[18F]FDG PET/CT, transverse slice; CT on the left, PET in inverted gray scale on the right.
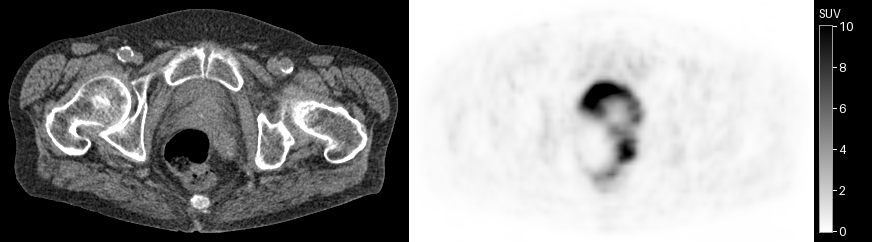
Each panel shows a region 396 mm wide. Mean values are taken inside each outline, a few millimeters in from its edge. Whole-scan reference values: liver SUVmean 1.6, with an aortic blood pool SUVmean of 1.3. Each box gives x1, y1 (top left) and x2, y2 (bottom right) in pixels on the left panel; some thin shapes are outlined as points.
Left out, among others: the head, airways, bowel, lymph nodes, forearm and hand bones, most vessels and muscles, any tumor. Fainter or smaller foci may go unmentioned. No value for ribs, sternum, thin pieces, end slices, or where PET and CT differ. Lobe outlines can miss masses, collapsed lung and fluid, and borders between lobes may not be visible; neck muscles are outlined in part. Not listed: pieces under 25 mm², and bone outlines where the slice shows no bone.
Pelvis.
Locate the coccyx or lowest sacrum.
At x1=190 y1=195 x2=209 y2=211.
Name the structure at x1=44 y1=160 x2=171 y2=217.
Right gluteus maximus, SUVmean 0.4.
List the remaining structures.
Right femoral artery: x1=116 y1=47 x2=132 y2=62
Right pubic bone: x1=163 y1=47 x2=205 y2=85; SUVmean 1.4
Left femoral artery: x1=280 y1=58 x2=292 y2=73
Right femoral vein: x1=132 y1=52 x2=142 y2=63
Right iliopsoas: x1=84 y1=55 x2=117 y2=70; SUVmean 0.7
Left femur: x1=279 y1=97 x2=366 y2=162; SUVmean 0.4
Right hip bone around the acetabulum: outline 150,74 143,124 145,159 135,160 124,156 99,134 113,123 136,113 140,101 132,81; SUVmean 0.8
Urinary bladder: x1=174 y1=79 x2=231 y2=113; peak above SUV 10, the top of the scale
Right femur: x1=46 y1=75 x2=131 y2=154; SUVmean 0.5
Left gluteus maximus: x1=223 y1=166 x2=362 y2=217; SUVmean 0.5
Left iliopsoas: x1=297 y1=71 x2=326 y2=96; SUVmean 0.5
Left ischium: x1=255 y1=112 x2=294 y2=170; SUVmean 0.8
Left pubic bone: x1=206 y1=51 x2=243 y2=91; SUVmean 1.4
Left femoral vein: x1=267 y1=60 x2=279 y2=71
On PET there is increased uptake at x1=169 y1=80 x2=232 y2=162, in or next to the urinary bladder (peak above SUV 10, the top of the scale).
There is also increased uptake at x1=194 y1=156 x2=217 y2=177 (peak SUV 7.3 in this picture).